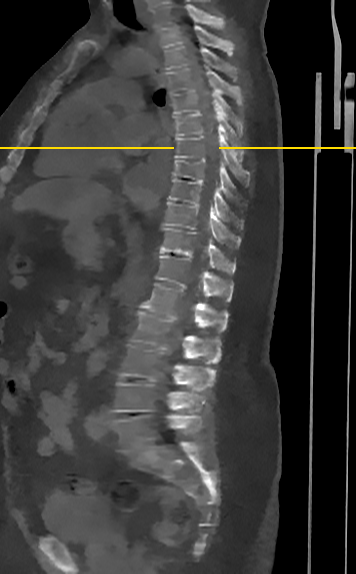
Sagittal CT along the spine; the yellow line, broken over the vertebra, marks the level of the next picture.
The line crosses the T7 vertebral body.
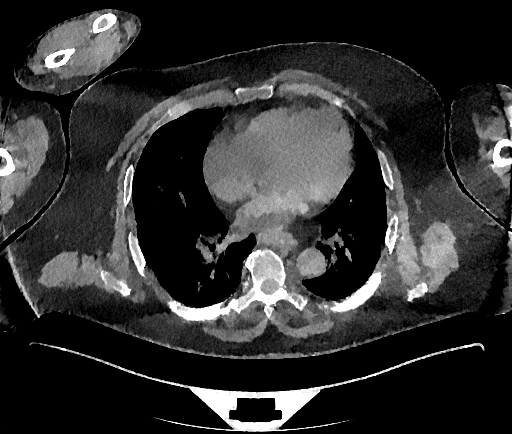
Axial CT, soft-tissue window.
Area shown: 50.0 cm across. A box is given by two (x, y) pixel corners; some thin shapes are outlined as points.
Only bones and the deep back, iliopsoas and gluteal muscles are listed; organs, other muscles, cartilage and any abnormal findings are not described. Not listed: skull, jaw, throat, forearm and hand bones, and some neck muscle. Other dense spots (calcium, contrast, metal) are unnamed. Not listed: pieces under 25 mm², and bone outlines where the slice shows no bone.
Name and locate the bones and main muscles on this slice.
| Structure | Location |
|---|---|
| part of T6 | (264, 307)-(272, 317) |
| T7 | (247, 251)-(284, 287) and (235, 290)-(304, 310) |
| left rib 5 | (378, 148)-(393, 187) |
| left rib 6 | (386, 214)-(397, 250) |
| left rib 7 | outline (378, 271) (380, 279) (377, 286) (356, 307) (333, 310) (325, 306) (341, 302) (344, 305) |
| right rib 5 | (124, 163)-(133, 204) |
| right rib 6 | (129, 231)-(143, 272) |
| right rib 7 | (166, 298)-(237, 319) |
| sternum | (236, 84)-(272, 98) |
| left humerus | (494, 138)-(511, 168) |
| right humerus | (0, 149)-(13, 174) |
| left scapula | (410, 284)-(426, 297) |
| right scapula | (101, 271)-(129, 293) |
| left paraspinal muscles | (275, 303)-(314, 326) |
| right paraspinal muscles | (226, 303)-(263, 327) |